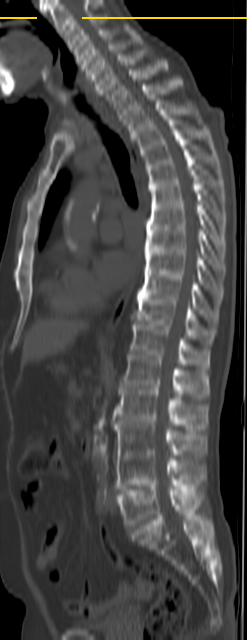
The yellow line on this side view shows where the following axial slice lies.
Level: C2.
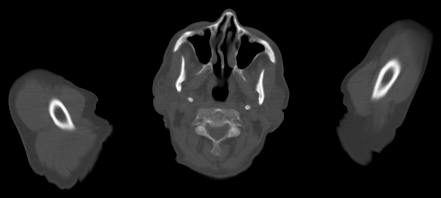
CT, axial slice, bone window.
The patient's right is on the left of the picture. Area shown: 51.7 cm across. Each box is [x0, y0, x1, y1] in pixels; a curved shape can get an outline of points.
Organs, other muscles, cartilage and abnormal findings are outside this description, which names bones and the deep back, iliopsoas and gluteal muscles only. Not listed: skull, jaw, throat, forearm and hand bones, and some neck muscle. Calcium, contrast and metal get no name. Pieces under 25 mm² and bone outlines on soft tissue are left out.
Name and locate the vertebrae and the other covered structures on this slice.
| Structure | Location |
|---|---|
| C2 vertebra | [192, 109, 241, 139] |
| part of C3 | [211, 140, 220, 155] |
| left humerus | [372, 56, 401, 98] |
| right humerus | [48, 97, 74, 130] |